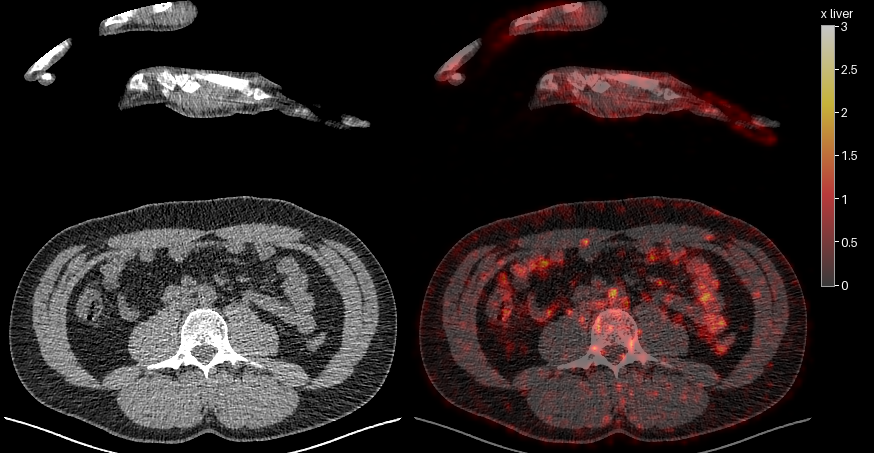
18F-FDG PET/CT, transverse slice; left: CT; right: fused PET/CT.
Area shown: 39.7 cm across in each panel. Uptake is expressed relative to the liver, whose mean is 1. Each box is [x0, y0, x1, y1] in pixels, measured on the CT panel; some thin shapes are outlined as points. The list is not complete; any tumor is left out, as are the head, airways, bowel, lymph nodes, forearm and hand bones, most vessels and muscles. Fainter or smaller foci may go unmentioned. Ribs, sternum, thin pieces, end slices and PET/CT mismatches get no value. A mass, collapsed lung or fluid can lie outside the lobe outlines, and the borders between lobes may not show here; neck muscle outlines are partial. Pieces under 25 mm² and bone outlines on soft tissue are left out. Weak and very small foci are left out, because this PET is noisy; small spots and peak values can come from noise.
Abdomen.
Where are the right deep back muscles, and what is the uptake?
At [122, 372, 204, 425]; mean uptake 0.1 times the liver's.
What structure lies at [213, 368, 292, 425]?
Left deep back muscles, mean uptake 0.2 times the liver's.
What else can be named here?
Vertebra: outline 199,309 209,309 223,318 227,344 243,359 233,362 225,357 211,365 206,376 198,365 185,364 183,360 177,368 172,365 151,368 151,365 169,360 178,353 182,326 188,315; mean uptake 0.7 times the liver's
Aorta: [197, 286, 216, 305]; mean uptake 1.0 times the liver's
Left psoas: [225, 304, 275, 356]; mean uptake 0.1 times the liver's
Inferior vena cava: [180, 299, 195, 309]
Right psoas: [131, 308, 180, 359]; mean uptake 0.2 times the liver's